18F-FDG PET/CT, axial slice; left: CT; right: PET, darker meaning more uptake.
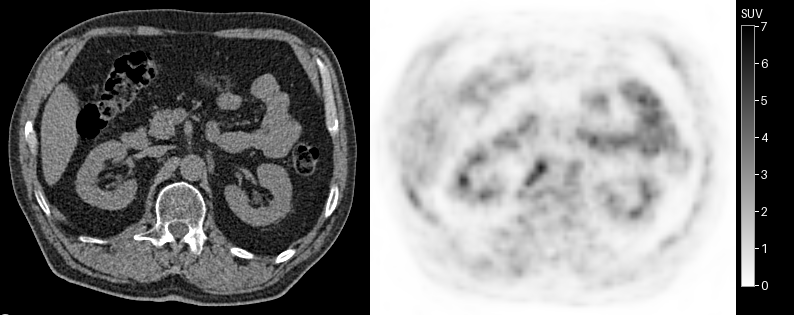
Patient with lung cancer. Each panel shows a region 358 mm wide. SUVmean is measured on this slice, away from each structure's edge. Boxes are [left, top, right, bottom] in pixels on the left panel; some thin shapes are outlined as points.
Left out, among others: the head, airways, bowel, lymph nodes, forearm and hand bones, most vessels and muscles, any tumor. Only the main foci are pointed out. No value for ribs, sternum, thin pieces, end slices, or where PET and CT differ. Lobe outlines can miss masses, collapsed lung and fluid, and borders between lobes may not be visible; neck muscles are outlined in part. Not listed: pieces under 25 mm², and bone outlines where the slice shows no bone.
Abdominal level.
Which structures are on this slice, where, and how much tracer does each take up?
| Structure | Location | Uptake |
|---|---|---|
| left kidney | [225, 164, 292, 224] | mean SUV 2.2 |
| right kidney | [75, 141, 136, 209] | mean SUV 2.3 |
| liver | [40, 84, 79, 184] | mean SUV 1.7 |
| pancreas | [148, 108, 176, 138] | mean SUV 2.4 |
| aorta | [180, 155, 205, 180] | mean SUV 1.9 |
| IVC | [146, 145, 165, 157] | - |
| left paraspinal muscles | [183, 247, 265, 289] | mean SUV 0.9 |
| right paraspinal muscles | [77, 244, 168, 280] | mean SUV 1.4 |
| vertebra | [134, 183, 206, 252] | mean SUV 1.9 |
| right ribs | [26, 121, 31, 134] and [35, 192, 48, 212] and [80, 236, 102, 243] | - |
| left ribs | [329, 119, 336, 129] and [326, 185, 338, 215] and [232, 249, 253, 257] and [276, 250, 295, 261] | - |
Increased uptake in or close to the right kidney lies at [89, 175, 97, 185]; SUV up to 5.4 here.
Further areas of uptake in the abdomen or pelvis: [157, 162, 175, 184], [277, 113, 287, 124] and [268, 96, 276, 104]; highest among them: SUV up to 6.3 here.